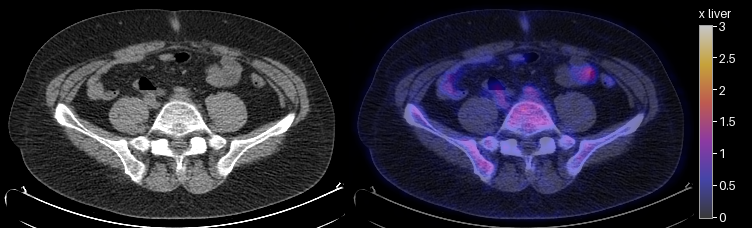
PET/CT with FDG, axial view; left: CT; right: fused PET/CT.
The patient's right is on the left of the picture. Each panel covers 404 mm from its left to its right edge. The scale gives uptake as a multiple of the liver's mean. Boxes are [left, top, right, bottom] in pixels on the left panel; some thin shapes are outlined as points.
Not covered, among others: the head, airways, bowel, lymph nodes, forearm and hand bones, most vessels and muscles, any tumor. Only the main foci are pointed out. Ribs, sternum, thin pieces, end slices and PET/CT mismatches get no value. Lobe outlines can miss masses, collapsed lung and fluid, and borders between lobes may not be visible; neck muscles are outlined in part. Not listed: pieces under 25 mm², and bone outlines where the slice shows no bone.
Lower abdomen, at the iliac crests.
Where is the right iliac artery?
At [144, 92, 154, 100].
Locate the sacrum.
At [130, 137, 162, 150] and [210, 136, 225, 148] and [192, 138, 205, 148].
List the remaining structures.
Right iliac vein: [146, 99, 157, 108]
Left psoas muscle: [206, 94, 244, 130]; about 0.3 x liver
Left iliac artery: [175, 87, 189, 94]
Left iliac vein: [172, 93, 190, 101]
Left iliac bone: outline 290,114 293,114 293,119 286,130 249,147 237,158 226,175 219,172 217,164 229,152 233,141 254,138; about 0.7 x liver
Right paraspinal muscles: [145, 157, 175, 190]; about 0.3 x liver
Right gluteus medius: outline 65,129 74,130 109,149 119,159 120,166 109,165 84,151 66,137; about 0.3 x liver
Right iliacus muscle: outline 82,120 108,131 115,135 116,138 105,137 93,132 84,125
Left paraspinal muscles: [186, 158, 217, 192]; about 0.3 x liver
Right iliac bone: outline 59,104 64,105 81,125 98,136 114,141 123,140 130,154 143,165 140,180 136,182 131,178 120,157 112,149 87,134 60,123 55,117; about 0.8 x liver
Left gluteus medius: [239, 137, 284, 164]; about 0.2 x liver
Vertebra: [152, 102, 209, 135] and [156, 144, 171, 155] and [186, 144, 201, 154] and [178, 157, 181, 168]; about 1.0 x liver
Right psoas muscle: [110, 98, 147, 132]; about 0.3 x liver